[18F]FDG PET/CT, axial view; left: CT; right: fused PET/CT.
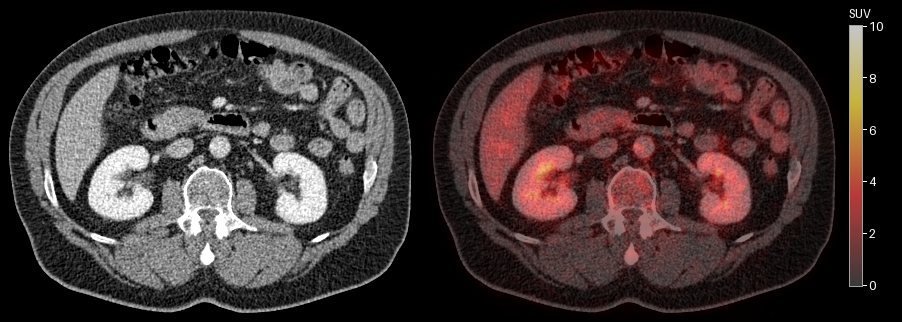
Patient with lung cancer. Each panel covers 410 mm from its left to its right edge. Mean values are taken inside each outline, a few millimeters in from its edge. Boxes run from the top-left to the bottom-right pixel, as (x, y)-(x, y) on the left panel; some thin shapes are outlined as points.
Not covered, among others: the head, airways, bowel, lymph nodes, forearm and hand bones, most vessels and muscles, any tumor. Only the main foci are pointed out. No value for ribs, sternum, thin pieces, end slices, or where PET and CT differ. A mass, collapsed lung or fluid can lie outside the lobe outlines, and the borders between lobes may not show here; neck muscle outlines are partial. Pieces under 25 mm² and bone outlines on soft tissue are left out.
The slice passes through the abdomen.
Anatomy and uptake:
- Left kidney: (273, 153)-(326, 222); mean SUV 2.8
- Right kidney: (89, 145)-(152, 219); mean SUV 3.1
- Liver: (55, 66)-(118, 199); mean SUV 2.3
- Pancreas: (164, 107)-(203, 129); mean SUV 1.9
- Aorta: (209, 136)-(229, 158); mean SUV 2.0
- IVC: (167, 137)-(192, 156); mean SUV 1.3
- Left paraspinal muscles: (216, 231)-(295, 283); mean SUV 0.7
- Right paraspinal muscles: (119, 233)-(198, 283); mean SUV 0.6
- Left psoas muscle: (236, 179)-(254, 213); mean SUV 0.7
- Right psoas muscle: (162, 180)-(180, 215); mean SUV 0.7
- Vertebrae (parts of two levels): (175, 167)-(255, 235) and (195, 225)-(200, 233) and (216, 225)-(221, 236) and (201, 245)-(212, 263); mean SUV 2.0
- Right ribs: (45, 170)-(55, 202) and (90, 233)-(114, 243)
- Left ribs: (364, 175)-(374, 189) and (313, 233)-(328, 241)
On PET there is increased uptake at (290, 168)-(296, 176) and (298, 198)-(303, 207), in or next to the left kidney (brightest of these: SUV up to 5.1 here). On PET there is increased uptake at (100, 190)-(116, 198), (110, 161)-(130, 182) and (124, 195)-(136, 201), in or next to the right kidney (brightest of these: SUV up to 5.8 here).